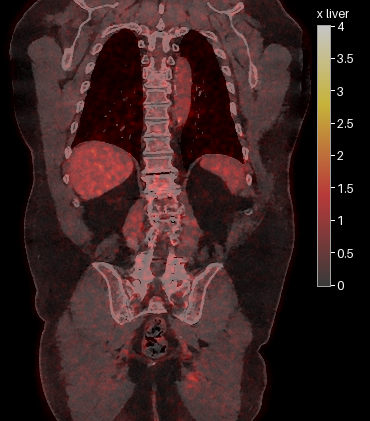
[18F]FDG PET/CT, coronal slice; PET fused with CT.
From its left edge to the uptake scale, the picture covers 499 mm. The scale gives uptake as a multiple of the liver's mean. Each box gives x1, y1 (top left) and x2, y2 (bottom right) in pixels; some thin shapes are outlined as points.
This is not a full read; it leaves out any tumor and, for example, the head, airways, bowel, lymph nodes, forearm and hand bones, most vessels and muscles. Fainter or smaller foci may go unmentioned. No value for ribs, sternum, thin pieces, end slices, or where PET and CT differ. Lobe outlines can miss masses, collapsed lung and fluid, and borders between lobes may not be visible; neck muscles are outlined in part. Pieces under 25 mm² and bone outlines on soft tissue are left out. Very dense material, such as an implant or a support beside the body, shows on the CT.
The plane lies in the back part of the trunk.
| Structure | Location | Uptake |
|---|---|---|
| liver | x1=69 y1=140 x2=132 y2=198 | mean uptake on this slice 1.0 times the whole liver's mean |
| left lower lobe | x1=182 y1=55 x2=242 y2=168 | mean uptake 0.3 times the liver's |
| right lower lobe | x1=72 y1=70 x2=141 y2=159 | mean uptake 0.4 times the liver's |
| left upper lobe | x1=180 y1=29 x2=218 y2=65 | mean uptake 0.3 times the liver's |
| right upper lobe | x1=90 y1=27 x2=139 y2=85 | mean uptake 0.3 times the liver's |
| spleen | x1=200 y1=154 x2=244 y2=193 | mean uptake 0.9 times the liver's |
| aorta | x1=174 y1=56 x2=191 y2=124 | mean uptake 0.8 times the liver's |
| left deep back muscles | x1=164 y1=0 x2=182 y2=26 | mean uptake 0.4 times the liver's |
| right deep back muscles | x1=136 y1=0 x2=157 y2=29 | mean uptake 0.5 times the liver's |
| left gluteus maximus | x1=179 y1=316 x2=249 y2=420 | mean uptake 0.3 times the liver's |
| right gluteus maximus | x1=57 y1=315 x2=130 y2=420 | mean uptake 0.3 times the liver's |
| left gluteus medius | x1=202 y1=272 x2=235 y2=331 | mean uptake 0.3 times the liver's |
| right gluteus medius | x1=70 y1=267 x2=109 y2=329 | mean uptake 0.3 times the liver's |
| left psoas | x1=180 y1=194 x2=199 y2=253 | mean uptake 0.6 times the liver's |
| right psoas | x1=124 y1=197 x2=144 y2=246 | mean uptake 0.8 times the liver's |
| left ilium | outline 215,261 221,261 223,265 215,272 207,284 199,318 193,323 188,323 183,320 183,317 189,304 193,281 208,265 | mean uptake 0.5 times the liver's |
| right ilium | x1=91 y1=261 x2=128 y2=323 | mean uptake 0.5 times the liver's |
| sacrum | x1=126 y1=280 x2=165 y2=320 and x1=166 y1=279 x2=189 y2=319 | mean uptake 0.5 times the liver's |
| left scapula | outline 239,1 242,2 242,8 236,10 235,11 235,13 234,13 232,15 232,23 234,25 235,28 237,29 237,30 239,32 242,32 242,34 244,36 244,38 246,40 246,43 248,46 248,49 249,50 249,58 251,59 251,61 252,63 254,64 255,66 256,66 256,84 254,85 250,85 250,82 249,81 249,70 250,69 250,59 249,58 249,55 248,54 248,51 247,50 247,46 243,39 243,36 242,35 239,35 238,34 238,32 236,31 235,29 233,29 232,28 231,26 232,25 231,24 230,17 228,13 224,13 223,11 220,11 217,9 213,9 212,7 209,4 208,4 208,2 209,2 209,4 211,6 213,6 215,7 215,8 218,10 225,10 226,9 228,9 229,7 232,7 234,6 236,4 236,2 238,2 | mean uptake 0.6 times the liver's |
| right scapula | outline 75,0 83,0 83,1 85,2 85,3 88,6 97,6 98,5 102,5 104,4 105,2 106,2 107,4 113,4 114,2 116,2 116,4 115,5 109,5 108,4 106,5 100,5 99,6 96,6 95,8 93,9 91,9 90,10 90,14 89,15 89,18 87,20 85,20 80,26 80,28 78,31 78,35 76,36 76,39 74,41 74,43 73,44 73,49 72,50 72,54 71,55 71,58 70,59 70,64 67,69 63,69 63,66 62,65 62,57 63,56 63,51 65,50 65,47 68,47 73,43 73,41 75,39 75,37 77,35 77,30 79,29 79,25 81,23 81,21 83,21 86,18 86,17 88,16 88,10 87,9 85,9 83,6 77,3 77,2 | mean uptake 0.4 times the liver's |
| vertebrae (parts of 17 levels) | x1=159 y1=2 x2=163 y2=11 and x1=156 y1=17 x2=164 y2=28 and x1=140 y1=25 x2=177 y2=40 and x1=147 y1=39 x2=154 y2=49 and x1=163 y1=40 x2=168 y2=50 and x1=147 y1=56 x2=155 y2=70 and x1=159 y1=57 x2=167 y2=70 and x1=145 y1=72 x2=167 y2=85 and x1=144 y1=89 x2=167 y2=101 and x1=144 y1=104 x2=167 y2=118 and x1=145 y1=120 x2=169 y2=134 and x1=143 y1=137 x2=171 y2=151 and x1=142 y1=155 x2=176 y2=171 and x1=141 y1=174 x2=179 y2=190 and x1=145 y1=190 x2=182 y2=210 and x1=147 y1=210 x2=181 y2=229 and x1=145 y1=227 x2=160 y2=244 and x1=165 y1=231 x2=178 y2=244 and x1=141 y1=247 x2=151 y2=274 and x1=165 y1=250 x2=176 y2=274 and x1=168 y1=265 x2=187 y2=279 and x1=133 y1=272 x2=151 y2=285 and x1=161 y1=274 x2=171 y2=284 | mean uptake 0.6 times the liver's |
| right ribs | outline 127,22 135,22 138,26 138,31 127,28 126,26 121,26 120,28 113,29 109,33 101,36 102,32 108,26 123,25 and x1=138 y1=40 x2=144 y2=46 and x1=92 y1=44 x2=101 y2=54 and x1=142 y1=55 x2=148 y2=63 and x1=85 y1=62 x2=93 y2=73 and x1=143 y1=67 x2=146 y2=79 and x1=80 y1=81 x2=88 y2=94 and x1=76 y1=101 x2=82 y2=111 and x1=70 y1=122 x2=76 y2=134 and x1=65 y1=147 x2=70 y2=158 and x1=63 y1=175 x2=67 y2=184 and x1=73 y1=200 x2=78 y2=206 | - |
| left ribs | x1=178 y1=27 x2=187 y2=35 and x1=202 y1=31 x2=217 y2=40 and x1=171 y1=45 x2=178 y2=50 and x1=214 y1=49 x2=225 y2=59 and x1=167 y1=56 x2=173 y2=64 and x1=221 y1=66 x2=229 y2=75 and x1=166 y1=67 x2=171 y2=79 and x1=227 y1=82 x2=234 y2=93 and x1=168 y1=86 x2=170 y2=91 and x1=230 y1=102 x2=235 y2=114 and x1=235 y1=124 x2=241 y2=135 and x1=242 y1=147 x2=248 y2=159 and x1=247 y1=175 x2=250 y2=184 | - |